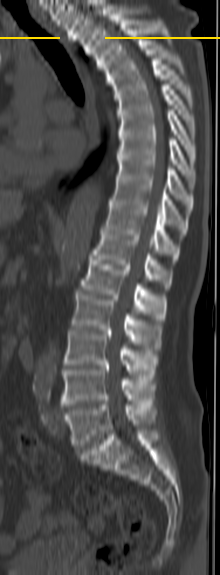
The yellow line on this side view shows where the following axial slice lies.
The slice is at T2.
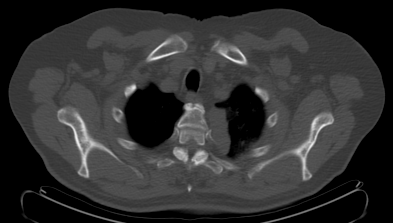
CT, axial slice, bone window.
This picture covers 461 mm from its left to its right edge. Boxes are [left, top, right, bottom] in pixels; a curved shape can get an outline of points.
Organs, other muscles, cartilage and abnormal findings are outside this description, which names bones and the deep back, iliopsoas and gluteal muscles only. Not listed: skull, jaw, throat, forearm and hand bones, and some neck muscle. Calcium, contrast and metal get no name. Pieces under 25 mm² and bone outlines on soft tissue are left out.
[{"structure": "T2 vertebra", "location": "[178, 106, 206, 129]"}, {"structure": "part of T3", "location": "[179, 130, 204, 145] and [174, 151, 185, 162]"}, {"structure": "part of T4", "location": "[192, 151, 221, 173] and [157, 159, 173, 167] and [174, 149, 186, 158]"}, {"structure": "left 1st rib", "location": "[255, 87, 267, 101]"}, {"structure": "left 2nd rib", "location": "[267, 113, 277, 127]"}, {"structure": "left 3rd rib", "location": "[250, 145, 269, 156] and [206, 130, 212, 140]"}, {"structure": "left 4th rib", "location": "[216, 160, 235, 169]"}, {"structure": "right 1st rib", "location": "[124, 84, 135, 96]"}, {"structure": "right 2nd rib", "location": "[112, 107, 122, 122]"}, {"structure": "right 3rd rib", "location": "[118, 138, 136, 149] and [171, 130, 177, 138]"}, {"structure": "left clavicle", "location": "[212, 41, 246, 64]"}, {"structure": "right clavicle", "location": "[147, 36, 186, 61]"}, {"structure": "left scapula", "location": "outline 323,112 329,112 333,121 320,130 307,155 306,166 311,174 308,179 302,178 300,162 293,155 276,159 259,169 265,160 302,143 308,136 313,118"}, {"structure": "right scapula", "location": "outline 69,106 77,110 90,135 118,159 106,151 94,150 87,159 88,177 78,173 81,156 72,129 57,117 60,109"}, {"structure": "left deep back muscles", "location": "[194, 167, 221, 188]"}, {"structure": "right deep back muscles", "location": "[156, 163, 186, 187]"}]